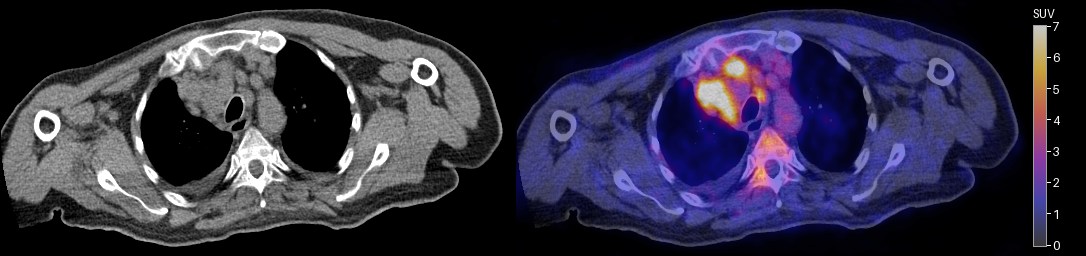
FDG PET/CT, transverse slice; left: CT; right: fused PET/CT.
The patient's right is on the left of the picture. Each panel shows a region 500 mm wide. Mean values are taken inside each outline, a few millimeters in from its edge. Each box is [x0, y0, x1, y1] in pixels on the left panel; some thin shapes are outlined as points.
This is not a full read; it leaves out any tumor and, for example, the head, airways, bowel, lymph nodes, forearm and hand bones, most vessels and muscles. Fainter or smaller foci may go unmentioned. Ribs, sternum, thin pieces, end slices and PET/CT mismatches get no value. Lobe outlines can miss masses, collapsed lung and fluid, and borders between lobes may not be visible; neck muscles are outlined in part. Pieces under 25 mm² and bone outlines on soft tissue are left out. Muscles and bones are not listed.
Chest.
Outlined structures:
- Left lower lobe: [281, 127, 347, 169]; SUVmean about 0.7
- Left upper lobe: [274, 42, 350, 131]; SUVmean about 0.8
- Right upper lobe: [141, 81, 231, 186]; SUVmean about 1.0
- Aorta: [258, 95, 282, 131]
An area of increased uptake lies in the chest, right of the midline, next to the right upper lobe, covering [180, 54, 249, 125]; peak over SUV 7, where the scale ends. Focal uptake in the spine, at [238, 167, 249, 178]: peak SUV 5.1 in this picture. There is a focus of increased uptake in the spine (peak SUV 5.0 in this picture), at [246, 136, 264, 147]. Focal uptake in the chest, near the midline, next to the spine and a left rib, at [261, 150, 269, 154]: peak SUV 3.6 in this picture. At the edge of a vertebra, degenerative change or muscle can take up FDG; infection, inflammation or a tumor can look the same.